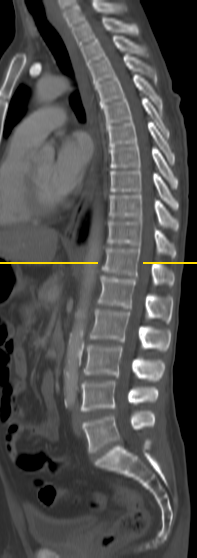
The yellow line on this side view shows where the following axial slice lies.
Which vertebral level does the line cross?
The slice is at T12.
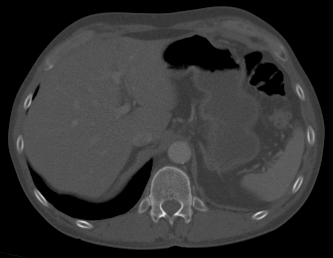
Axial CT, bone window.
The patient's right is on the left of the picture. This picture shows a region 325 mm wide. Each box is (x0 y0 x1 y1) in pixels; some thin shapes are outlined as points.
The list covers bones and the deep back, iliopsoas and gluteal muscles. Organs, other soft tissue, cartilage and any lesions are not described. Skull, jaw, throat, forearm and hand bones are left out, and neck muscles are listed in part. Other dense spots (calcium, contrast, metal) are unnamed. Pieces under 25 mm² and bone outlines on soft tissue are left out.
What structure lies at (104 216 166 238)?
Right deep back muscles.
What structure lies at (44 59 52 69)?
Right 7th rib.
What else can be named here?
Left 9th rib: (307 127 314 144)
Left deep back muscles: (177 215 248 240)
Right 11th rib: (76 221 92 227)
Left 7th rib: (277 45 286 60)
T12 vertebra: (149 167 191 223)
Left 10th rib: (292 176 302 192)
Left 12th rib: (192 197 206 210)
Right 8th rib: (24 95 31 109)
Left 11th rib: (252 211 266 218)
Right 9th rib: (16 136 23 152)
Left 8th rib: (297 85 303 100)
Right 10th rib: (35 190 48 206)
Right 12th rib: (138 198 149 212)